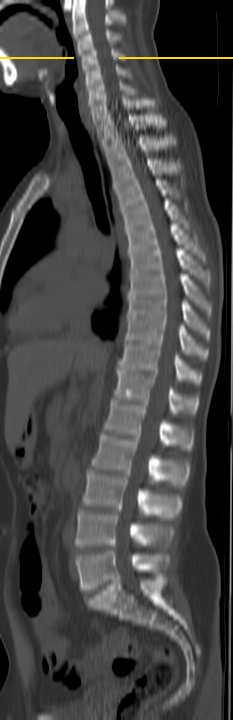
The yellow line on this side view shows where the following axial slice lies.
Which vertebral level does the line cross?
Level: C4.
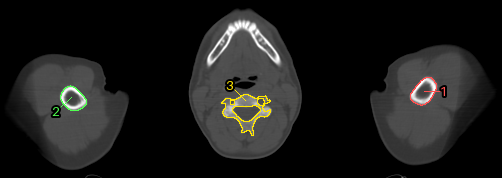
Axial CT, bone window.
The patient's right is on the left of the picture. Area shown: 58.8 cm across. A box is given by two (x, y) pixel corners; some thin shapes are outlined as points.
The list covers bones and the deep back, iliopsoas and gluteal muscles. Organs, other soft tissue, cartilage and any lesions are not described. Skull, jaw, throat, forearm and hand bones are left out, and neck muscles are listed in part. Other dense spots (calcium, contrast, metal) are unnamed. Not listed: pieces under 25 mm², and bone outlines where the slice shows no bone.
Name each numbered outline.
1: left humerus
2: right humerus
3: C4 vertebra